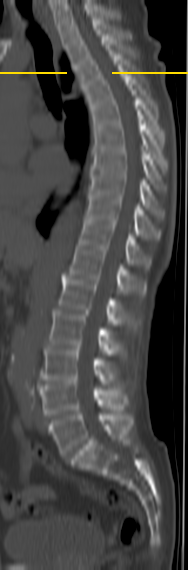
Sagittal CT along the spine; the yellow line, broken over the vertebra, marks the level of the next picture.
Level: T4.
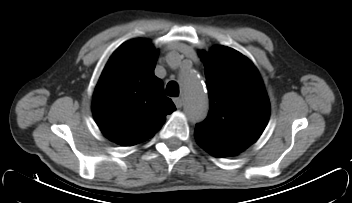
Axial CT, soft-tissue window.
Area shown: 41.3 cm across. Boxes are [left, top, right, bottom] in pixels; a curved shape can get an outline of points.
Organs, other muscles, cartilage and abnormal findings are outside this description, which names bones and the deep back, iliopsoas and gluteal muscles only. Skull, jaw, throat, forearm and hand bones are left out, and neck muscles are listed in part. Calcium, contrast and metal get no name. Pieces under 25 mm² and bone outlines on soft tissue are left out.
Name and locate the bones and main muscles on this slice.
T4 vertebra: [161, 113, 188, 140] and outline 156,146 170,153 178,153 186,149 188,153 180,157 169,170 169,165 165,157. Part of T5 at [157, 143, 167, 151] and [144, 153, 155, 158] and [174, 146, 186, 152]. The left 2nd rib is at [232, 43, 256, 65]. The left 3rd rib is at [256, 121, 272, 148]. Left 4th rib: [211, 158, 238, 168]. The right 2nd rib is at outline 120,39 124,39 110,54 89,94 88,87 98,62 110,45. The right 3rd rib is at [88, 119, 99, 139]. Right 4th rib at [114, 147, 134, 156]. Sternum at [160, 26, 198, 43]. Left scapula: outline 302,118 306,120 306,126 295,133 291,148 279,163 278,172 273,176 261,173 247,176 246,171 249,168 274,162 289,147 292,124. Right scapula: outline 54,124 65,124 69,127 75,147 83,154 95,156 106,152 122,163 103,159 95,164 92,177 82,176 76,155 68,142 52,130. The left deep back muscles are at [175, 157, 201, 175]. Right deep back muscles: [139, 156, 166, 175].